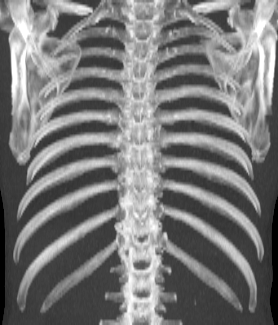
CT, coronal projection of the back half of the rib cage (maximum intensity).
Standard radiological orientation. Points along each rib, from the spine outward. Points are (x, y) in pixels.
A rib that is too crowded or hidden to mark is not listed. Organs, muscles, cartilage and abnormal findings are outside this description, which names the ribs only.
Right 1st rib: (94, 11)
Right 2nd rib: (72, 31)
Right 3rd rib: (113, 33) (93, 31) (72, 40)
Right 4th rib: (112, 51) (91, 51)
Right 5th rib: (110, 74) (89, 71)
Right 6th rib: (109, 94) (88, 93) (67, 98)
Right 7th rib: (109, 114) (88, 115) (67, 120)
Right 8th rib: (108, 139) (87, 138) (67, 144)
Right 9th rib: (109, 160) (88, 164) (67, 172)
Right 10th rib: (109, 185) (88, 191) (67, 201)
Right 11th rib: (109, 214) (89, 224) (69, 237)
Right 12th rib: (111, 248) (91, 265) (70, 280)
Left 1st rib: (173, 8) (193, 11)
Left 2nd rib: (173, 18) (214, 26)
Left 3rd rib: (171, 35) (193, 30) (212, 36)
Left 4th rib: (170, 52) (191, 49)
Left 5th rib: (169, 71) (190, 68) (210, 72)
Left 6th rib: (167, 94) (188, 90) (209, 93)
Left 7th rib: (167, 115) (188, 114) (208, 117)
Left 8th rib: (167, 139) (187, 138) (208, 142)
Left 9th rib: (167, 160) (188, 163) (209, 170)
Left 10th rib: (167, 183) (188, 188) (209, 198)
Left 11th rib: (167, 210) (188, 218) (210, 232)
Left 12th rib: (169, 246) (191, 263) (212, 279)